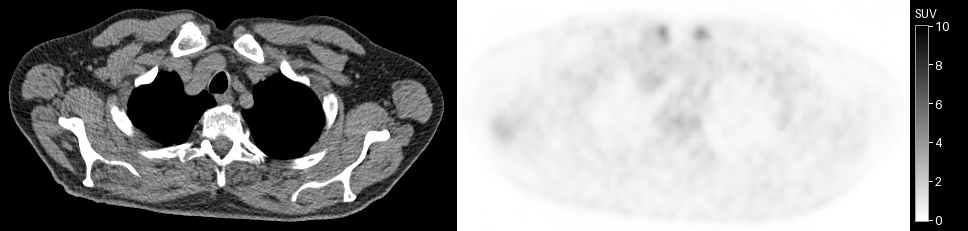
[18F]FDG PET/CT, transverse slice; CT on the left, PET in inverted gray scale on the right.
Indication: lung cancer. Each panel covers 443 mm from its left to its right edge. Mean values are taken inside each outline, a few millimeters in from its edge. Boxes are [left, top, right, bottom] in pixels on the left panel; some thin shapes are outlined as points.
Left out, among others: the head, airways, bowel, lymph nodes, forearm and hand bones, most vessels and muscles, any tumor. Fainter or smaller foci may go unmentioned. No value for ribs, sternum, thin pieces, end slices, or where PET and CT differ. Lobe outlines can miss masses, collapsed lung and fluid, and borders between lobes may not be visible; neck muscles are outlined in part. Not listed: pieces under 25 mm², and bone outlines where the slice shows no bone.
The slice passes through the thoracic inlet.
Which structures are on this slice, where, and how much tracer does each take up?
[{"structure": "left upper lobe", "location": "[243, 76, 322, 158]", "uptake": "SUVmean 0.5"}, {"structure": "right upper lobe", "location": "[129, 73, 214, 143]", "uptake": "SUVmean 0.5"}, {"structure": "left deep back muscles", "location": "[228, 162, 261, 189]", "uptake": "SUVmean 0.8"}, {"structure": "right deep back muscles", "location": "[177, 158, 214, 184]", "uptake": "SUVmean 0.6"}, {"structure": "left clavicle", "location": "[235, 35, 263, 61]", "uptake": "SUVmean 1.2"}, {"structure": "right clavicle", "location": "[171, 23, 205, 56]", "uptake": "SUVmean 1.5"}, {"structure": "left scapula", "location": "outline 383,130 387,131 388,138 372,142 350,173 348,184 354,195 352,200 344,200 344,187 337,180 319,188 303,188 293,199 304,184 329,180 337,175 333,170 337,170 338,175 341,173 360,156 367,133", "uptake": "SUVmean 0.8"}, {"structure": "right scapula", "location": "outline 61,117 79,118 91,147 99,155 109,161 128,163 137,175 122,164 97,159 90,168 92,185 85,185 87,167 78,138 59,123", "uptake": "SUVmean 0.9"}, {"structure": "vertebrae (parts of two levels)", "location": "[203, 105, 242, 138] and [222, 139, 259, 164] and [180, 141, 219, 161] and [217, 171, 224, 184]", "uptake": "SUVmean 1.8"}, {"structure": "right ribs", "location": "[135, 68, 156, 86] and [112, 107, 131, 134] and [143, 144, 191, 157]"}, {"structure": "left ribs", "location": "[282, 62, 308, 84] and [323, 95, 336, 127] and [242, 132, 263, 158] and [292, 152, 324, 167]"}]
There is a focus of increased uptake in the lower neck or upper chest, right of the midline, next to the right clavicle (peak SUV 4.3 in this picture), at [201, 27, 208, 37]. Focal uptake in the lower neck or upper chest, left of the midline, next to the left clavicle, at [239, 30, 248, 37]: peak SUV 3.8 in this picture.